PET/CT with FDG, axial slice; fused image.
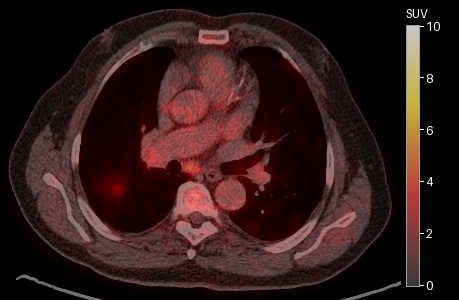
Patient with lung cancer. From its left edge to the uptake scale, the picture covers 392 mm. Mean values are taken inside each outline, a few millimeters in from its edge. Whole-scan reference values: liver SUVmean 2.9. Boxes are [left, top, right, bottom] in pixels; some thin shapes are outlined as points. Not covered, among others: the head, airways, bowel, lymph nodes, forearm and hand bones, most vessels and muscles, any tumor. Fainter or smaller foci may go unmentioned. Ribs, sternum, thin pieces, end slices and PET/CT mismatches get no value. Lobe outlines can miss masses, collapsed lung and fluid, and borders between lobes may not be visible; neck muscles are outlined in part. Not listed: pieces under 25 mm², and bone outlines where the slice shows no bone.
The slice passes through the chest.
| Structure | Location | Uptake |
|---|---|---|
| left lower lobe | [230, 154, 324, 239] | SUVmean about 0.7, well below the liver |
| right lower lobe | [90, 169, 189, 230] | SUVmean about 0.9, well below the liver |
| right middle lobe | [153, 48, 170, 93] | - |
| left upper lobe | [241, 48, 324, 171] | SUVmean about 0.7, well below the liver |
| right upper lobe | [79, 48, 163, 197] | SUVmean about 0.7, well below the liver |
| right atrium | [156, 74, 177, 110] | SUVmean about 1.4, below the liver |
| right ventricle | [173, 51, 235, 96] | SUVmean about 1.6, below the liver |
| aorta | [171, 91, 206, 122] and [215, 178, 246, 210] | SUVmean about 2.3, below the liver |
| pulmonary artery | [150, 126, 210, 162] and [258, 171, 269, 182] | SUVmean about 2.2, below the liver |
| left deep back muscles | [199, 237, 238, 259] | SUVmean about 0.9 |
| right deep back muscles | [151, 234, 186, 256] | SUVmean about 1.0 |
| left scapula | outline 350,212 354,213 354,218 348,224 331,227 324,233 315,248 295,257 297,253 310,248 325,227 | - |
| right scapula | outline 47,173 61,184 70,206 71,215 83,229 88,240 70,221 62,193 44,180 44,175 | - |
| sternum | [198, 30, 228, 43] | - |
| vertebrae (parts of two levels) | [178, 182, 214, 214] and [176, 222, 217, 244] and [188, 249, 194, 258] | SUVmean about 2.6 |
| right ribs | outline 139,42 143,44 146,50 128,57 126,61 122,62 109,75 99,90 105,75 and [71, 135, 80, 167] and outline 79,200 86,203 98,221 106,226 111,234 120,239 108,238 96,230 85,218 and [174, 209, 178, 217] | - |
| left ribs | [282, 52, 298, 70] and [327, 143, 332, 188] and [213, 214, 223, 223] and outline 313,220 315,222 311,230 292,247 281,251 262,248 289,239 291,235 | - |